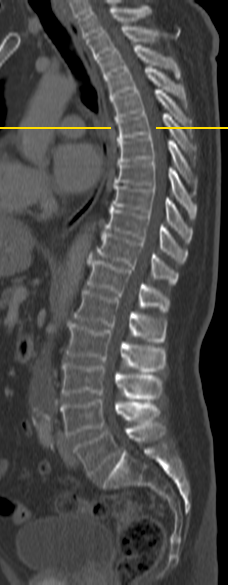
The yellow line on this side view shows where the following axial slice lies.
The line crosses the T6 vertebral body.
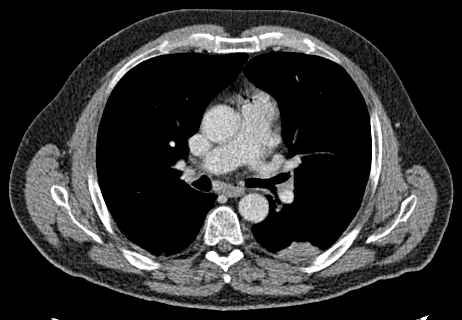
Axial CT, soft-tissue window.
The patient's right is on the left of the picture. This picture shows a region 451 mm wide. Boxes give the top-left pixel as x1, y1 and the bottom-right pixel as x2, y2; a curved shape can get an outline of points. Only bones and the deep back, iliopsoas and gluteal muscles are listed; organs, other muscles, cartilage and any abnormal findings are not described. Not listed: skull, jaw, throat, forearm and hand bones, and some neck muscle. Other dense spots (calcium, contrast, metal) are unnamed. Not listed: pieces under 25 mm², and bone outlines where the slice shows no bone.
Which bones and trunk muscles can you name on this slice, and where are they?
The part of T5 is at x1=224 y1=274 x2=230 y2=282. T6 vertebra at x1=204 y1=207 x2=242 y2=245 and x1=206 y1=252 x2=242 y2=269. The left 4th rib is at x1=326 y1=52 x2=337 y2=62. The left 5th rib is at x1=371 y1=117 x2=380 y2=189. The left 6th rib is at outline 354,230 356,233 353,239 333,262 310,273 304,271 304,267 310,267 320,255 336,246. The right 4th rib is at x1=109 y1=55 x2=145 y2=85. Right 5th rib at outline 89,180 96,183 99,189 108,213 111,233 98,214 90,194. Right 6th rib at x1=127 y1=252 x2=159 y2=268. The sternum is at x1=214 y1=37 x2=258 y2=52. Left scapula at outline 411,196 415,198 415,204 405,221 398,222 387,234 369,240 391,227 400,213 402,203. The right scapula is at outline 53,186 59,186 65,190 67,194 67,203 72,216 82,226 95,234 99,240 96,240 80,227 73,220 68,210 63,205 58,204 55,201 51,193. Left deep back muscles at x1=232 y1=261 x2=277 y2=285. Right deep back muscles: x1=174 y1=263 x2=220 y2=285.